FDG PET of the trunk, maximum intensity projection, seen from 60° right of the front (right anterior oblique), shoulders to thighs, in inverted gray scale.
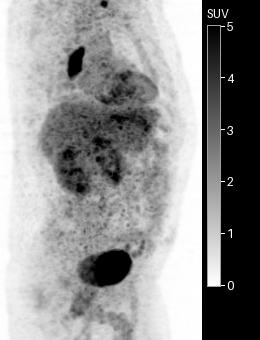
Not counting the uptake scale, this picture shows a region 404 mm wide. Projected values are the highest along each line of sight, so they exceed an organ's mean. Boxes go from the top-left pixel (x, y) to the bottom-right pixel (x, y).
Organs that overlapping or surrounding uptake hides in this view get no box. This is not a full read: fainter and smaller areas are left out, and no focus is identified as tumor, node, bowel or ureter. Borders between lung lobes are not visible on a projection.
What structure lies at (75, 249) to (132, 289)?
Urinary bladder, peak above SUV 5, the top of the scale.
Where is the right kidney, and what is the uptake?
At (48, 137) to (98, 201); peak above SUV 5, the top of the scale.
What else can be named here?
Liver: (35, 97) to (166, 190); projected value about SUV 3.1
Left kidney: (85, 128) to (131, 190); peak above SUV 5, the top of the scale
An area of increased uptake lies in the chest, left of the midline, covering (66, 45) to (85, 78); peak above SUV 5, the top of the scale. Focal uptake over the right thyroid lobe, at (98, 0) to (108, 7): peak above SUV 5, the top of the scale.